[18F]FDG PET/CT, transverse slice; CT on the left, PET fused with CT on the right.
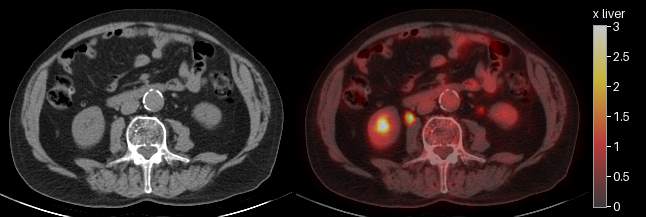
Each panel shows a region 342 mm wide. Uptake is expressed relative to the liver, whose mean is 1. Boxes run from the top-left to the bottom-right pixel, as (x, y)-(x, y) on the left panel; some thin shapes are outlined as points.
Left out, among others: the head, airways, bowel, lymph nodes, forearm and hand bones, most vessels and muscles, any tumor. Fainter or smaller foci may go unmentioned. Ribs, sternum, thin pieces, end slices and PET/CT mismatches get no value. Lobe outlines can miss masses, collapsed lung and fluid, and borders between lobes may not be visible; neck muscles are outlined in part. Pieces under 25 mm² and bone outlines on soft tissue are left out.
Abdomen.
The left kidney is at (193, 102)-(221, 128). The right kidney is at (72, 106)-(104, 146), mean uptake 1.4 times the liver's. Aorta (143, 91)-(163, 110): mean uptake 0.8 times the liver's. The inferior vena cava is at (121, 101)-(138, 114). Left deep back muscles (153, 164)-(207, 195): mean uptake 0.3 times the liver's. The right deep back muscles are at (90, 167)-(142, 195), mean uptake 0.3 times the liver's. Left psoas (171, 122)-(191, 151): mean uptake 0.4 times the liver's. The right psoas is at (110, 120)-(123, 151), mean uptake 0.3 times the liver's. The vertebra is at outline (137, 117) (157, 119) (165, 130) (167, 150) (188, 160) (167, 161) (161, 156) (158, 162) (153, 162) (149, 171) (149, 192) (145, 191) (144, 167) (140, 163) (137, 164) (130, 158) (110, 164) (127, 153) (127, 128), mean uptake 0.6 times the liver's.
On PET there is increased uptake at (81, 118)-(91, 131), in or next to the right kidney (peak above 3 times the liver's mean, the top of the scale).
Further areas of uptake in the abdomen or pelvis: (110, 114)-(116, 121); peak above 3 times the liver's mean, the top of the scale.